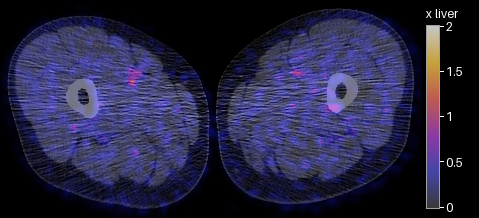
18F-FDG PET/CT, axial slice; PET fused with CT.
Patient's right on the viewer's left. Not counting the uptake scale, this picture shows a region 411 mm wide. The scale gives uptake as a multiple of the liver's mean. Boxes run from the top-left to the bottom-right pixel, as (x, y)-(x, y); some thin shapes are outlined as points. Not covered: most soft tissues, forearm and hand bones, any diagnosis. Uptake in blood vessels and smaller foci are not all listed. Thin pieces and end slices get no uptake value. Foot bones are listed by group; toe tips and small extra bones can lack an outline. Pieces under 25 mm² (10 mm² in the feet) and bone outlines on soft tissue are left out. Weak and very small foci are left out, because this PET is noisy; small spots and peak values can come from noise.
Thighs.
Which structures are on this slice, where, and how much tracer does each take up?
Anatomy and uptake:
Left femur: (326, 72)-(357, 112); mean uptake 0.2 times the liver's
Right femur: (66, 78)-(98, 118); mean uptake 0.1 times the liver's